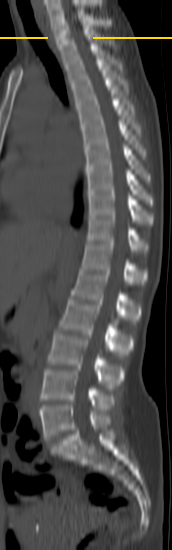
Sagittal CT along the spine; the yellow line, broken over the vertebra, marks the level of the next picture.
Level: T2.
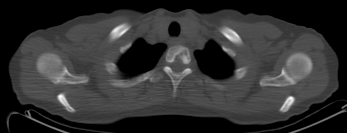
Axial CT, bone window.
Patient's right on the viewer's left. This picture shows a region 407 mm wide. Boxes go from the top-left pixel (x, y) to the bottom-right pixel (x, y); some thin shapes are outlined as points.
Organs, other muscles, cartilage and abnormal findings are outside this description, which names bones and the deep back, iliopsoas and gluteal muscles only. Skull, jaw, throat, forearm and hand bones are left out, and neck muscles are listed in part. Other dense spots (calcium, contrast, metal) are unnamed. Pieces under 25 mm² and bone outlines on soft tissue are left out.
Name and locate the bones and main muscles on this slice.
[{"structure": "T2 vertebra", "location": "(166, 46) to (190, 63) and outline (164, 68) (170, 69) (176, 74) (184, 70) (190, 70) (190, 72) (178, 82) (174, 95) (173, 83)"}, {"structure": "part of T3", "location": "(150, 73) to (161, 81)"}, {"structure": "left 1st rib", "location": "(222, 46) to (234, 56)"}, {"structure": "left 2nd rib", "location": "(234, 67) to (246, 79)"}, {"structure": "right 1st rib", "location": "(120, 43) to (130, 52)"}, {"structure": "right 2nd rib", "location": "(105, 62) to (116, 73)"}, {"structure": "right 3rd rib", "location": "outline (158, 67) (149, 78) (130, 86) (116, 86) (110, 82) (111, 80) (132, 80)"}, {"structure": "left clavicle", "location": "(220, 27) to (242, 45)"}, {"structure": "right clavicle", "location": "(110, 24) to (128, 41)"}, {"structure": "left humerus", "location": "(283, 51) to (312, 82)"}, {"structure": "right humerus", "location": "(36, 52) to (64, 81)"}, {"structure": "left scapula", "location": "(260, 68) to (295, 87) and (280, 96) to (296, 111)"}, {"structure": "right scapula", "location": "(52, 67) to (87, 86) and (57, 93) to (73, 111)"}, {"structure": "left deep back muscles", "location": "(180, 78) to (203, 99)"}, {"structure": "right deep back muscles", "location": "(148, 77) to (171, 96)"}]